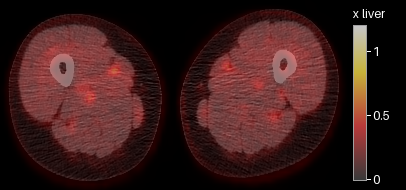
[18F]FDG PET/CT, transverse slice; fused image.
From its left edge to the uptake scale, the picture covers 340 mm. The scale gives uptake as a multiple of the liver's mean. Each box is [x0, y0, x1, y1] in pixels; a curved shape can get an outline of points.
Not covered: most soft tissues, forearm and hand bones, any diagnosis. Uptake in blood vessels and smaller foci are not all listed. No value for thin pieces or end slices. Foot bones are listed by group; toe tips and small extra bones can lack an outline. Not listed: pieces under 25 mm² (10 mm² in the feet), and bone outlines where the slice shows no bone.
Thighs.
[{"structure": "left femur", "location": "[272, 49, 296, 83]", "uptake": "mean uptake 0.2 times the liver's"}, {"structure": "right femur", "location": "[50, 53, 74, 86]", "uptake": "mean uptake 0.1 times the liver's"}]